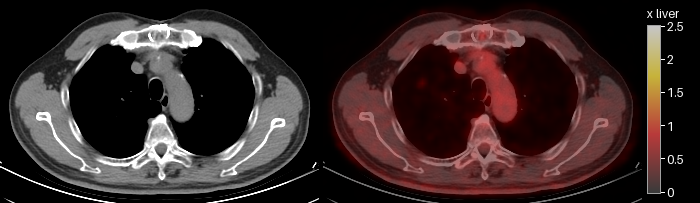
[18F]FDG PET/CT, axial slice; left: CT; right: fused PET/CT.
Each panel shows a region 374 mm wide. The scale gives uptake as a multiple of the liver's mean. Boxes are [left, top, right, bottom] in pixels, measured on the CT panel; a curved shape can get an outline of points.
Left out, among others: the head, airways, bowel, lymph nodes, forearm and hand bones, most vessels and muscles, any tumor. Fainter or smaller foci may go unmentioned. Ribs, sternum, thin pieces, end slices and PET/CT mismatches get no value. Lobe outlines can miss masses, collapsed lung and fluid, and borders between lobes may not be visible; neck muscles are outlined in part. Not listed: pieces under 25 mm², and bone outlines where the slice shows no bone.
Thoracic level.
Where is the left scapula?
Outline 275,118 283,119 284,125 273,128 265,142 236,166 235,173 222,173 248,156 264,140 271,121.
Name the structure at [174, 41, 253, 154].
Left upper lobe, mean uptake 0.2 times the liver's.
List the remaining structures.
Right scapula: outline 39,112 47,112 50,115 51,124 57,137 73,154 87,165 93,168 97,167 99,171 82,169 82,162 56,139 50,124 43,119 37,119 36,116
Right ribs: [111, 36, 119, 42] and [75, 49, 93, 71] and [62, 89, 68, 107] and [70, 120, 81, 142] and outline 146,143 149,147 147,153 127,165 113,165 100,161 102,157 130,158 139,153
Aorta: [166, 73, 193, 119]; mean uptake 0.7 times the liver's
Left deep back muscles: [166, 163, 188, 177]; mean uptake 0.3 times the liver's
Sternum: [134, 24, 183, 47]
Left ribs: [196, 40, 201, 45] and [224, 41, 241, 60] and [253, 77, 261, 92] and [248, 109, 257, 128] and [174, 142, 187, 155] and [220, 142, 243, 159]
Right upper lobe: [70, 47, 160, 158]; mean uptake 0.2 times the liver's
Vertebrae (parts of two levels): [147, 117, 173, 146] and outline 152,147 160,158 170,147 174,153 187,159 189,165 186,166 174,160 159,161 153,158 134,168 133,165 138,160 148,157 and [157, 161, 166, 179]; mean uptake 0.4 times the liver's
Right deep back muscles: [134, 163, 157, 178]; mean uptake 0.4 times the liver's